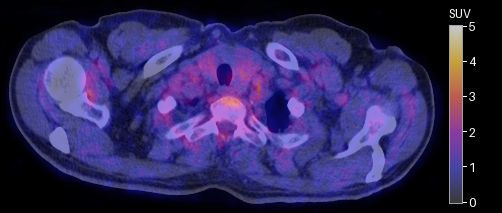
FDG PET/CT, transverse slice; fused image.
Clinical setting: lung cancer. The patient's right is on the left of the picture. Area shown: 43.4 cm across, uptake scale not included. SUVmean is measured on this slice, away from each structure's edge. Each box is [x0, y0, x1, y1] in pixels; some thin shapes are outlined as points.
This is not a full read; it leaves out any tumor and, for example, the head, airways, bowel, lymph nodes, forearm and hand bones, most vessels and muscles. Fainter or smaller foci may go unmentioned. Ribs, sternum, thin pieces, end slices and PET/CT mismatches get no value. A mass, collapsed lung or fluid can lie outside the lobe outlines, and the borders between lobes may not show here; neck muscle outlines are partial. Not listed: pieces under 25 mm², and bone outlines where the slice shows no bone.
Lower neck and top of the chest.
Outlined structures:
Upper lobe of the left lung: [268, 94, 287, 130]
Left lobe of the thyroid: [230, 56, 256, 92]; mean SUV 1.9
Right lobe of the thyroid: [199, 55, 229, 81]; mean SUV 1.9
Left paraspinal muscles: [229, 141, 262, 170]; mean SUV 1.0
Right paraspinal muscles: [185, 137, 217, 164]; mean SUV 1.1
Left clavicle: [267, 43, 299, 71]; mean SUV 1.2
Right clavicle: [140, 46, 180, 79]; mean SUV 0.6
Left humerus: [378, 100, 395, 115]
Right humerus: [43, 56, 86, 103]; mean SUV 0.6
Left scapula: outline 373,105 393,116 395,126 378,140 385,159 381,176 367,181 373,164 369,146 340,155 364,124 367,110; mean SUV 1.1
Right scapula: [59, 92, 109, 126] and [48, 127, 68, 152]; mean SUV 0.9
Vertebrae (parts of two levels): [211, 97, 245, 119] and [186, 118, 217, 140] and [234, 120, 264, 147]; mean SUV 1.7
Right ribs: [158, 97, 176, 113] and [166, 117, 199, 137]
Left ribs: [288, 100, 304, 116] and outline 251,118 271,134 307,137 293,147 282,147 276,137 272,136 272,140 261,135 250,123